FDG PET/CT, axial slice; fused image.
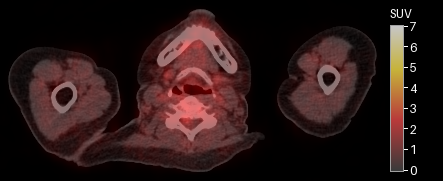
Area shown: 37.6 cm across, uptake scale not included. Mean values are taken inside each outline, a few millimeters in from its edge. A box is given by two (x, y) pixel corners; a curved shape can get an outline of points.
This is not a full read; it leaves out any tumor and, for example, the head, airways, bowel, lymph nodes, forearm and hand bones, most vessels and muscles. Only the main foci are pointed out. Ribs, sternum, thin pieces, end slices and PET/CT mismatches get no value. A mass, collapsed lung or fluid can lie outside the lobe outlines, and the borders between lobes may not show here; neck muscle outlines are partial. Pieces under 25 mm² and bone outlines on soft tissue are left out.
Level of the middle cervical spine.
[{"structure": "left deep back muscles (part)", "location": "(197, 130)-(214, 146)"}, {"structure": "right deep back muscles (part)", "location": "(163, 134)-(179, 145)"}, {"structure": "left humerus", "location": "(318, 65)-(339, 94)", "uptake": "SUVmean 0.4"}, {"structure": "right humerus", "location": "(51, 82)-(76, 113)", "uptake": "SUVmean 0.5"}, {"structure": "cervical vertebra", "location": "(166, 97)-(215, 141)", "uptake": "SUVmean 1.9"}]